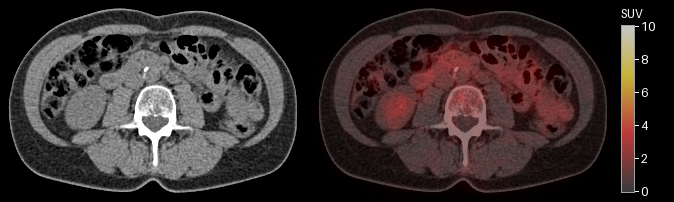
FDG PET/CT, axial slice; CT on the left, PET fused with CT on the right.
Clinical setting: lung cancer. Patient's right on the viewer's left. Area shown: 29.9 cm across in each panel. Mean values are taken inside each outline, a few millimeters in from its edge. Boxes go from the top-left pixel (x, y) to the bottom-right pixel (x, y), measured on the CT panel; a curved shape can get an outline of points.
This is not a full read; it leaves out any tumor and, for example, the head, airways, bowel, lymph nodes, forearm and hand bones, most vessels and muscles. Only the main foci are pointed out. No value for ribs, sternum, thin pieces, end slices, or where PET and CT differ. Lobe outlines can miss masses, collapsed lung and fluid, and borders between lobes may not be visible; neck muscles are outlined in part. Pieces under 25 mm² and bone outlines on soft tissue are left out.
Abdomen.
On this slice:
Right kidney: (66, 85) to (105, 128)
Aorta: (143, 65) to (159, 81)
Inferior vena cava: (126, 73) to (144, 88)
Left deep back muscles: (160, 133) to (219, 177); SUVmean about 0.6
Right deep back muscles: (91, 135) to (150, 174); SUVmean about 0.6
Left psoas: (177, 84) to (204, 124); SUVmean about 0.6
Right psoas: (105, 87) to (130, 123); SUVmean about 0.8
Vertebra: outline (151, 85) (170, 90) (174, 101) (174, 123) (187, 127) (174, 128) (170, 134) (159, 136) (156, 165) (152, 163) (151, 138) (140, 134) (136, 126) (123, 126) (134, 120) (138, 95); SUVmean about 1.8